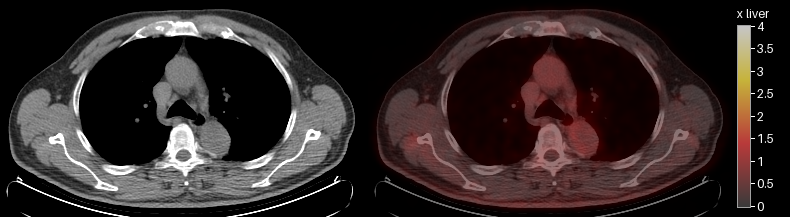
[18F]FDG PET/CT, axial slice; CT on the left, PET fused with CT on the right.
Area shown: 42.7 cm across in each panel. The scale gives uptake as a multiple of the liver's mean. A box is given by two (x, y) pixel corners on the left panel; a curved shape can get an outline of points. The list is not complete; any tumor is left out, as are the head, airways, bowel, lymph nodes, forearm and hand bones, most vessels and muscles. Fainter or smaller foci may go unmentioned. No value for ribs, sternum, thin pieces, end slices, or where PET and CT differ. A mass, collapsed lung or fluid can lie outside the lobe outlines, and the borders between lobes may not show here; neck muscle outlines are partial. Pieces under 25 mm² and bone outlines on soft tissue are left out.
Thoracic level.
[{"structure": "left lower lobe", "location": "(225, 138)-(269, 160)"}, {"structure": "left upper lobe", "location": "(187, 38)-(290, 146)", "uptake": "mean uptake 0.2 times the liver's"}, {"structure": "right upper lobe", "location": "(79, 38)-(179, 164)", "uptake": "mean uptake 0.2 times the liver's"}, {"structure": "aorta", "location": "(165, 57)-(197, 88) and (200, 120)-(229, 154)", "uptake": "mean uptake 0.7 times the liver's"}, {"structure": "left deep back muscles", "location": "(191, 166)-(220, 188)", "uptake": "mean uptake 0.4 times the liver's"}, {"structure": "right deep back muscles", "location": "(150, 168)-(181, 190)", "uptake": "mean uptake 0.4 times the liver's"}, {"structure": "left scapula", "location": "outline (310, 129) (319, 132) (319, 136) (316, 139) (308, 140) (296, 157) (277, 168) (269, 177) (268, 184) (255, 186) (254, 184) (265, 179) (283, 161) (294, 157) (300, 151) (306, 133)"}, {"structure": "right scapula", "location": "outline (59, 133) (63, 136) (65, 148) (70, 157) (86, 166) (101, 181) (115, 186) (116, 189) (97, 187) (93, 175) (86, 168) (72, 161) (60, 143) (51, 143) (49, 138)"}, {"structure": "sternum", "location": "(166, 21)-(200, 35)"}, {"structure": "vertebrae (parts of two levels)", "location": "(173, 124)-(190, 133) and outline (177, 132) (191, 134) (195, 153) (208, 160) (206, 163) (194, 165) (185, 175) (172, 165) (160, 169) (155, 166) (169, 156) (171, 135)"}, {"structure": "right ribs", "location": "(122, 37)-(133, 45) and (73, 74)-(84, 114) and (78, 131)-(91, 152) and (165, 142)-(169, 152) and (106, 166)-(134, 174)"}, {"structure": "left ribs", "location": "(231, 34)-(246, 43) and (269, 54)-(290, 85) and (284, 112)-(295, 139) and (245, 154)-(270, 168)"}]